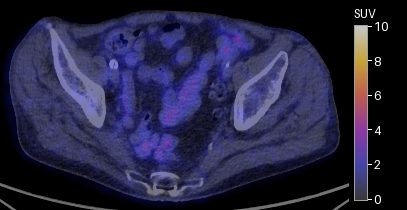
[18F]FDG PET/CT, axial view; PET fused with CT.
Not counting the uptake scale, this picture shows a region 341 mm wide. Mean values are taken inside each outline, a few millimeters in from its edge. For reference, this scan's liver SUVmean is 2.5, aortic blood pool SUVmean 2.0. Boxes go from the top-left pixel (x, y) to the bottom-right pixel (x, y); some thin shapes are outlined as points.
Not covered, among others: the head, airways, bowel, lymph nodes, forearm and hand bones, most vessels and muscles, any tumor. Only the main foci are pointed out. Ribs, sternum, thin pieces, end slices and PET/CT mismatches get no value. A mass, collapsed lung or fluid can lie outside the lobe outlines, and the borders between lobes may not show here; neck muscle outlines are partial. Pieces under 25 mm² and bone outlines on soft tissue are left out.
Pelvis.
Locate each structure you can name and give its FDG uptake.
On this slice:
- Left external iliac artery: (225, 60) to (231, 66)
- Right iliac artery: (109, 60) to (117, 68)
- Left external iliac vein: (223, 66) to (230, 78)
- Right iliac vein: (109, 69) to (118, 82)
- Left gluteus maximus: outline (318, 127) (323, 133) (318, 147) (256, 165) (219, 183) (210, 182) (212, 175) (232, 158) (252, 149) (280, 145); mean SUV 0.8
- Right gluteus maximus: outline (34, 118) (49, 122) (76, 143) (108, 159) (121, 171) (124, 179) (115, 179) (92, 165) (46, 147) (35, 133); mean SUV 0.8
- Left gluteus medius: outline (305, 59) (313, 60) (323, 76) (324, 107) (320, 117) (296, 137) (259, 143) (258, 139) (264, 132) (300, 103) (307, 84); mean SUV 0.8
- Right gluteus medius: outline (26, 46) (31, 49) (31, 65) (37, 85) (70, 116) (86, 139) (80, 139) (53, 121) (34, 117) (24, 106) (16, 89) (16, 59); mean SUV 0.9
- Left gluteus minimus: outline (296, 56) (304, 60) (297, 96) (272, 123) (260, 127) (261, 120) (283, 94); mean SUV 0.9
- Right gluteus minimus: outline (39, 38) (46, 42) (54, 76) (77, 103) (81, 116) (72, 113) (41, 80) (34, 56); mean SUV 0.7
- Left iliopsoas muscle: outline (275, 39) (287, 45) (246, 81) (236, 85) (231, 77) (233, 67) (263, 51); mean SUV 0.8
- Right iliopsoas muscle: (63, 34) to (106, 83); mean SUV 0.8
- Left iliac bone: (234, 52) to (287, 130); mean SUV 1.1
- Right iliac bone: outline (48, 25) (76, 67) (103, 91) (105, 113) (99, 127) (88, 119) (79, 103) (61, 84) (55, 69); mean SUV 1.1
- Sacrum: (126, 171) to (202, 195); mean SUV 0.7